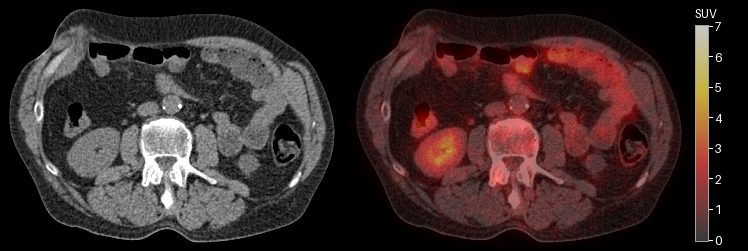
[18F]FDG PET/CT, axial slice; left: CT; right: fused PET/CT.
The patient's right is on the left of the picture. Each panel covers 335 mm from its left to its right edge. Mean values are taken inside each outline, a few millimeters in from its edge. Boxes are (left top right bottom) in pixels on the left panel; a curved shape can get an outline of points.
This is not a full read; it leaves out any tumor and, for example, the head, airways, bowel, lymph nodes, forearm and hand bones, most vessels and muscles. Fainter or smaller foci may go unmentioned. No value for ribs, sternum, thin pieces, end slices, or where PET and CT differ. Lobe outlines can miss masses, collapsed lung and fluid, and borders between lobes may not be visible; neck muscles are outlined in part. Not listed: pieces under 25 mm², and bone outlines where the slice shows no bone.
Abdominal level.
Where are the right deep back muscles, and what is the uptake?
At (90 184 160 223); SUVmean about 0.7.
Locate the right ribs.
At (35 102 42 120) and (46 164 56 173).
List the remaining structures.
Right psoas: (120 127 137 164); SUVmean about 0.9
Vertebrae (parts of two levels): (141 119 216 186) and (152 170 162 183) and (171 171 177 183) and (161 193 170 206); SUVmean about 1.9
Aorta: (163 94 180 113); SUVmean about 1.4
Inferior vena cava: (138 102 157 115)
Left rib: (291 176 297 186)
Left deep back muscles: (177 182 239 226); SUVmean about 0.8
Left psoas: (195 125 217 167); SUVmean about 0.9
Left kidney: (238 154 257 173)
Right kidney: (67 127 119 175); SUVmean about 2.7